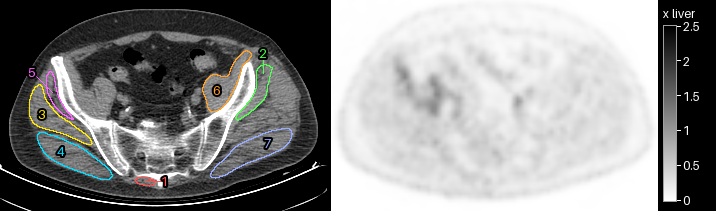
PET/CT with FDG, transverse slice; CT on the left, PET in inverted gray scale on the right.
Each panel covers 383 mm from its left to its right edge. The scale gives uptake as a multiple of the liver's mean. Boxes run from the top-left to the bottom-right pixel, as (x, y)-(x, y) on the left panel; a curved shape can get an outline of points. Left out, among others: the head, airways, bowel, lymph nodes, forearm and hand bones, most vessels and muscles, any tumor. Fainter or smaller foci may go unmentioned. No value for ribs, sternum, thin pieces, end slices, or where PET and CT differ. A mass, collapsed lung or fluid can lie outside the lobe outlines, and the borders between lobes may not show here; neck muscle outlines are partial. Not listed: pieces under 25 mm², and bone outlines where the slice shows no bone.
Pelvic level.
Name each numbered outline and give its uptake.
1: right deep back muscles
2: left gluteus minimus, mean uptake 0.3 times the liver's
3: right gluteus medius, mean uptake 0.4 times the liver's
4: right gluteus maximus, mean uptake 0.3 times the liver's
5: right gluteus minimus
6: left iliopsoas, mean uptake 0.3 times the liver's
7: left gluteus maximus, mean uptake 0.3 times the liver's
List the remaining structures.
Left iliac artery: (195, 88)-(200, 93)
Right iliac artery: (118, 94)-(121, 100)
Left iliac vein: (190, 93)-(200, 105)
Right iliac vein: (121, 97)-(128, 105)
Left deep back muscles: (173, 179)-(179, 183)
Left gluteus medius: (231, 68)-(296, 140); mean uptake 0.3 times the liver's
Right iliopsoas: (69, 70)-(114, 118); mean uptake 0.8 times the liver's
Left ilium: outline (247, 63) (251, 64) (254, 74) (253, 92) (232, 118) (215, 157) (205, 168) (198, 170) (196, 166) (203, 144) (205, 119) (229, 101); mean uptake 0.4 times the liver's
Right ilium: outline (54, 57) (62, 59) (72, 95) (78, 106) (91, 116) (111, 123) (111, 135) (126, 169) (122, 174) (117, 173) (106, 162) (89, 129) (63, 105) (51, 62); mean uptake 0.5 times the liver's
Sacrum: (113, 124)-(203, 186); mean uptake 0.3 times the liver's